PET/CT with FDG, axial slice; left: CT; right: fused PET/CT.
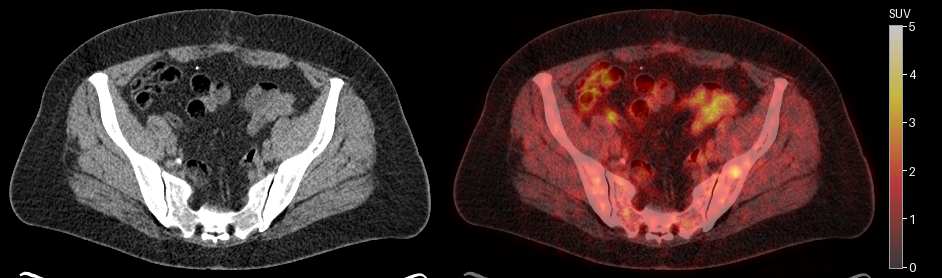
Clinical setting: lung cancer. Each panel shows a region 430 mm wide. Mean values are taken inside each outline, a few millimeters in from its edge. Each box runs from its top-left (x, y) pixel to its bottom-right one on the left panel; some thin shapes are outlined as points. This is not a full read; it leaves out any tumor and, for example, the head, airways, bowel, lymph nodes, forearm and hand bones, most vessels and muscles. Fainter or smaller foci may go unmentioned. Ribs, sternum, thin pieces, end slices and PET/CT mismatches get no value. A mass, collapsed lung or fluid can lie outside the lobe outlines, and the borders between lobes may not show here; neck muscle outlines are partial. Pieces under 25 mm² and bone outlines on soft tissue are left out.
Pelvic level.
On this slice:
- Left iliac artery: (263, 139) to (269, 146)
- Right iliac artery: (170, 135) to (176, 143)
- Left iliac vein: (261, 147) to (274, 160)
- Right iliac vein: (166, 142) to (176, 154)
- Left gluteus maximus: outline (358, 179) (368, 179) (371, 184) (369, 194) (359, 203) (315, 218) (286, 234) (270, 234) (275, 225) (310, 199); SUVmean about 0.8
- Right gluteus maximus: outline (73, 173) (80, 173) (128, 199) (156, 222) (157, 232) (147, 234) (128, 221) (76, 197) (69, 184); SUVmean about 0.7
- Left gluteus medius: outline (355, 102) (362, 104) (368, 116) (371, 136) (368, 161) (353, 175) (321, 187) (313, 194) (301, 195) (307, 179) (346, 141); SUVmean about 1.1
- Right gluteus medius: outline (75, 99) (83, 102) (97, 143) (131, 171) (139, 187) (135, 194) (90, 174) (78, 164) (78, 144) (70, 134) (67, 121) (70, 104); SUVmean about 1.0
- Left gluteus minimus: outline (341, 93) (351, 96) (354, 101) (345, 135) (336, 152) (317, 163) (315, 159) (334, 132) (335, 108); SUVmean about 1.1
- Right gluteus minimus: outline (89, 88) (94, 91) (103, 127) (125, 157) (104, 146) (93, 132) (87, 110); SUVmean about 1.3
- Left iliopsoas: (270, 87) to (329, 158); SUVmean about 1.3
- Right iliopsoas: (113, 96) to (171, 158); SUVmean about 1.3
- Left ilium: outline (335, 78) (342, 81) (342, 86) (334, 108) (331, 137) (306, 165) (291, 200) (263, 229) (264, 207) (273, 178) (280, 165) (299, 155) (317, 134) (329, 106) (330, 79); SUVmean about 1.7
- Right ilium: outline (95, 73) (106, 75) (115, 118) (126, 140) (159, 167) (166, 204) (166, 226) (150, 211) (129, 156) (104, 126) (100, 96) (90, 81) (90, 76); SUVmean about 1.7
- Sacrum: (163, 173) to (271, 241); SUVmean about 1.7